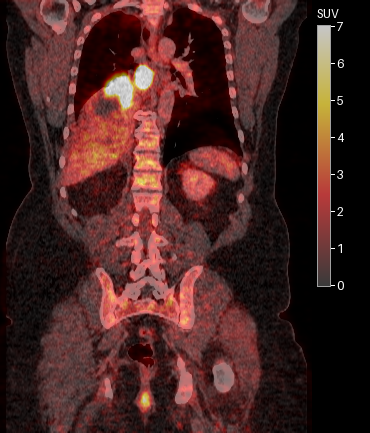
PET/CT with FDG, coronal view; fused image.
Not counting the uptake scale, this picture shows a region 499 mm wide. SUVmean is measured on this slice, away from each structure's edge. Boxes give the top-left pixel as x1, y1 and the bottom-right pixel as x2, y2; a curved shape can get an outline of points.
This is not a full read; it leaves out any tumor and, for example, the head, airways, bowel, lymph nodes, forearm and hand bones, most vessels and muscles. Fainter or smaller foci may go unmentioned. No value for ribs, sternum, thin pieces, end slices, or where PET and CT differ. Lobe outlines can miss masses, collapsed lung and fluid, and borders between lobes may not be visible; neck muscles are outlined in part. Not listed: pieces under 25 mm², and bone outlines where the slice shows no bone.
The plane lies in the back part of the trunk.
| Structure | Location | Uptake |
|---|---|---|
| left kidney | x1=183 y1=169 x2=213 y2=200 | - |
| liver | x1=63 y1=146 x2=117 y2=185 | SUVmean about 2.9 |
| left lower lobe | x1=164 y1=75 x2=241 y2=164 | SUVmean about 0.4 |
| right middle lobe | x1=75 y1=96 x2=89 y2=110 | - |
| left upper lobe | x1=164 y1=9 x2=227 y2=83 | SUVmean about 0.5 |
| right upper lobe | x1=75 y1=11 x2=140 y2=96 | SUVmean about 0.7 |
| spleen | x1=190 y1=146 x2=238 y2=181 | SUVmean about 2.0 |
| aorta | x1=157 y1=86 x2=173 y2=123 and x1=157 y1=37 x2=175 y2=63 | SUVmean about 1.7 |
| pulmonary artery | x1=172 y1=60 x2=191 y2=83 | SUVmean about 2.5 |
| left deep back muscles | x1=167 y1=257 x2=184 y2=269 | - |
| right deep back muscles | x1=108 y1=259 x2=129 y2=282 | - |
| left gluteus maximus | x1=223 y1=309 x2=256 y2=381 and x1=228 y1=424 x2=237 y2=432 | SUVmean about 1.1 |
| right gluteus maximus | x1=40 y1=298 x2=95 y2=432 | SUVmean about 0.7 |
| left gluteus medius | x1=195 y1=270 x2=229 y2=342 and x1=241 y1=322 x2=248 y2=335 | SUVmean about 1.1 |
| right gluteus medius | x1=80 y1=272 x2=101 y2=316 | SUVmean about 0.8 |
| left psoas | x1=162 y1=201 x2=181 y2=231 | SUVmean about 1.1 |
| right psoas | x1=113 y1=195 x2=129 y2=224 | SUVmean about 1.1 |
| left ilium | x1=179 y1=264 x2=203 y2=327 | SUVmean about 2.5 |
| left hip bone | x1=175 y1=356 x2=192 y2=404 | SUVmean about 1.6 |
| right ilium | x1=94 y1=268 x2=116 y2=327 | SUVmean about 2.6 |
| right ischium | x1=104 y1=377 x2=112 y2=398 | - |
| sacrum | x1=114 y1=285 x2=179 y2=323 | SUVmean about 2.6 |
| right clavicle | x1=84 y1=0 x2=94 y2=3 | - |
| left femur | x1=213 y1=362 x2=232 y2=393 | SUVmean about 0.6 |
| left humerus | x1=242 y1=0 x2=269 y2=21 | SUVmean about 0.8 |
| right humerus | x1=40 y1=0 x2=67 y2=27 | SUVmean about 0.7 |
| right scapula | x1=52 y1=22 x2=65 y2=33 and x1=73 y1=0 x2=79 y2=10 | SUVmean about 1.6 |
| vertebrae (parts of 12 levels) | x1=142 y1=0 x2=163 y2=14 and x1=149 y1=15 x2=157 y2=21 and x1=136 y1=112 x2=153 y2=113 and x1=135 y1=116 x2=157 y2=132 and x1=135 y1=133 x2=159 y2=151 and x1=133 y1=152 x2=160 y2=170 and x1=131 y1=172 x2=160 y2=188 and x1=133 y1=193 x2=160 y2=211 and x1=132 y1=214 x2=137 y2=224 and x1=152 y1=214 x2=157 y2=224 and x1=116 y1=232 x2=140 y2=260 and x1=149 y1=232 x2=165 y2=260 and x1=131 y1=249 x2=165 y2=278 and x1=169 y1=253 x2=174 y2=260 and x1=129 y1=270 x2=132 y2=276 and x1=161 y1=270 x2=164 y2=280 and x1=129 y1=277 x2=163 y2=290 | SUVmean about 3.0 |
| right ribs | x1=115 y1=0 x2=140 y2=6 and x1=92 y1=13 x2=100 y2=21 and x1=84 y1=26 x2=90 y2=33 and x1=77 y1=37 x2=83 y2=44 and x1=74 y1=51 x2=79 y2=59 and x1=71 y1=67 x2=76 y2=76 and x1=69 y1=84 x2=75 y2=93 and x1=68 y1=105 x2=72 y2=113 and x1=63 y1=127 x2=67 y2=138 and x1=60 y1=156 x2=64 y2=166 and x1=60 y1=187 x2=64 y2=196 and x1=72 y1=208 x2=76 y2=215 | - |
| left ribs | x1=188 y1=4 x2=201 y2=10 and x1=212 y1=17 x2=220 y2=23 and x1=222 y1=28 x2=227 y2=35 and x1=224 y1=41 x2=229 y2=48 and x1=225 y1=54 x2=231 y2=63 and x1=227 y1=71 x2=231 y2=80 and x1=229 y1=88 x2=234 y2=98 and x1=232 y1=107 x2=237 y2=117 and x1=237 y1=129 x2=243 y2=141 and x1=242 y1=163 x2=246 y2=173 and x1=238 y1=193 x2=243 y2=201 | - |
Increased uptake in the chest, right of the midline covers x1=104 y1=66 x2=153 y2=110 (peak over SUV 7, where the scale ends).
There is also increased uptake at x1=141 y1=394 x2=148 y2=404 (peak SUV 6.7 in this picture), outside the named organs.